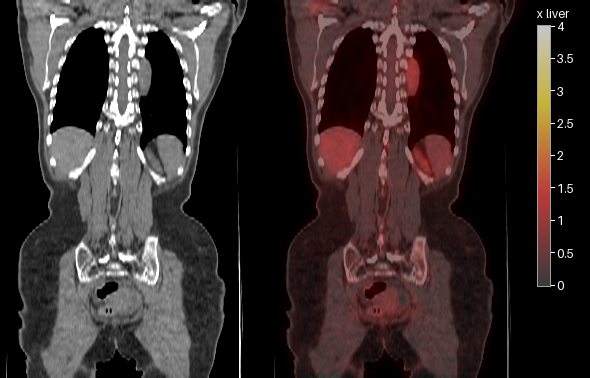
[18F]FDG PET/CT, coronal view; left: CT; right: fused PET/CT.
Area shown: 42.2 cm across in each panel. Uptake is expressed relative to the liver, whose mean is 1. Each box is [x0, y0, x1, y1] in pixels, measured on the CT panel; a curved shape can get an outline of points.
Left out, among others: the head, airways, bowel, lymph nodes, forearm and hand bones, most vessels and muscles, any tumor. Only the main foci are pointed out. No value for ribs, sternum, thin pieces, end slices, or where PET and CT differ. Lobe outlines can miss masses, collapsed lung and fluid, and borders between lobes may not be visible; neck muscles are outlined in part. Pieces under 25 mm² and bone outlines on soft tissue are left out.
The plane lies in the back part of the trunk.
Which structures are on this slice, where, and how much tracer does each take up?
Liver [53, 128, 90, 168]: mean uptake on this slice 1.0 times the whole liver's mean. The left lower lobe is at [140, 44, 185, 146], mean uptake 0.3 times the liver's. Right lower lobe, [50, 56, 107, 133], mean uptake 0.3 times the liver's. The left upper lobe is at [149, 31, 172, 46]. The right upper lobe is at [65, 28, 107, 65], mean uptake 0.2 times the liver's. Spleen, [156, 134, 182, 174], mean uptake 0.7 times the liver's. Aorta at [139, 62, 150, 93]. Left deep back muscles [117, 134, 150, 249] and [130, 0, 147, 24]: mean uptake 0.3 times the liver's. Right deep back muscles [80, 131, 112, 255] and [106, 0, 123, 24]: mean uptake 0.4 times the liver's. Left gluteus maximus [137, 250, 188, 377]: mean uptake 0.3 times the liver's. Right gluteus maximus, [49, 250, 94, 377], mean uptake 0.3 times the liver's. Left gluteus medius at [159, 247, 162, 252]. Left ilium, [143, 237, 158, 283], mean uptake 0.6 times the liver's. Right ilium, [75, 244, 90, 280], mean uptake 0.5 times the liver's. The sacrum is at outline 94,259 99,272 108,272 108,266 120,266 126,274 99,274 98,277 86,280 85,269 91,265 and [119, 253, 145, 280] and [99, 256, 108, 261], mean uptake 0.3 times the liver's. Right clavicle: [63, 0, 68, 2]. Left scapula at outline 201,22 205,22 204,27 202,31 202,33 200,33 199,34 199,36 196,36 195,37 195,43 196,44 196,49 197,50 197,71 196,72 196,90 198,94 197,99 196,99 196,97 194,93 194,87 195,86 195,75 197,71 197,59 196,58 196,50 194,49 194,47 192,46 192,41 191,40 191,37 190,36 187,36 187,34 186,33 178,33 178,31 192,31 193,30 193,28 197,28 198,27 198,25 200,25 201,24 and [201, 6, 219, 15]. Right scapula: outline 50,16 55,16 55,18 56,19 66,19 66,24 59,24 58,25 58,27 56,27 55,28 55,30 53,31 52,36 50,37 50,43 49,44 49,52 47,56 47,80 49,81 49,83 48,84 48,86 46,86 45,87 45,90 44,90 44,84 45,83 45,75 46,74 46,59 48,55 48,50 49,49 49,41 50,40 50,34 51,33 51,28 50,27. Vertebrae (parts of 13 levels) at [125, 6, 128, 15] and [124, 16, 129, 27] and [107, 22, 116, 30] and [116, 25, 134, 36] and [137, 25, 145, 33] and [111, 34, 120, 46] and [129, 37, 139, 46] and [115, 47, 117, 55] and [129, 47, 133, 55] and [116, 62, 117, 71] and [127, 62, 129, 71] and [116, 78, 117, 83] and [127, 78, 131, 86] and [111, 91, 116, 105] and [128, 91, 131, 99] and [106, 103, 134, 124] and [104, 125, 109, 130] and [129, 128, 134, 133] and [115, 131, 120, 143] and [113, 150, 117, 158] and [111, 162, 118, 174] and [110, 237, 114, 243]. Right ribs at [95, 22, 106, 27] and [105, 34, 110, 40] and [65, 37, 74, 49] and [108, 47, 112, 52] and [59, 56, 65, 68] and [110, 59, 114, 68] and [109, 72, 113, 80] and [53, 75, 58, 83] and [50, 87, 55, 96] and [108, 87, 112, 93] and [50, 100, 55, 108] and [103, 103, 107, 111] and [48, 116, 52, 124] and [97, 122, 101, 130] and [47, 134, 50, 146] and [83, 150, 94, 168] and [50, 156, 55, 165] and [69, 169, 81, 177]. The left ribs are at [146, 25, 156, 30] and [170, 37, 181, 52] and [142, 37, 146, 43] and [136, 47, 144, 55] and [181, 59, 186, 71] and [132, 59, 138, 68] and [132, 72, 136, 80] and [184, 78, 189, 90] and [132, 87, 137, 96] and [186, 94, 191, 102] and [135, 106, 139, 111] and [186, 109, 190, 121] and [136, 122, 141, 130] and [186, 128, 190, 136] and [186, 147, 189, 155] and [137, 147, 143, 161] and [178, 169, 182, 174] and [151, 172, 164, 183].